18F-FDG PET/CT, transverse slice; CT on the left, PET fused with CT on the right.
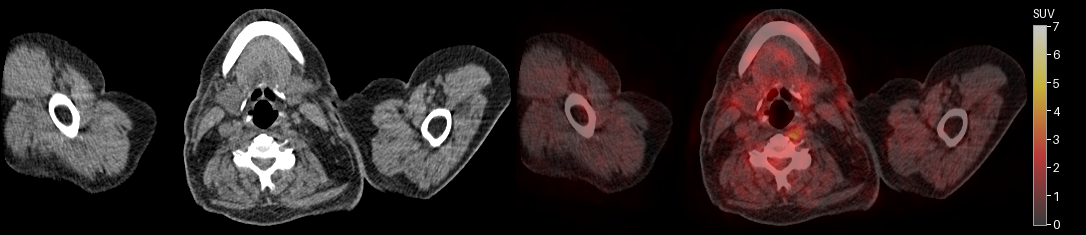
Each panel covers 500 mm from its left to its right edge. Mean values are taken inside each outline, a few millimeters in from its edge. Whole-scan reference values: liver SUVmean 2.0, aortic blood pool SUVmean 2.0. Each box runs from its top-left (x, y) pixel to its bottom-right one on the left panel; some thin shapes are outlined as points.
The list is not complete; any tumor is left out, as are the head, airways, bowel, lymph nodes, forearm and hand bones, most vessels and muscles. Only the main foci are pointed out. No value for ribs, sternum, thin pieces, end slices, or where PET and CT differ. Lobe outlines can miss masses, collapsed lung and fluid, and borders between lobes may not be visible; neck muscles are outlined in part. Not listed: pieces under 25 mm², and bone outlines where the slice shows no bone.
Level of the middle cervical spine.
Left paraspinal muscles (part), (274, 172) to (293, 191), mean SUV 1.1. Left humerus (421, 108) to (450, 146): mean SUV 0.5. Right humerus (49, 93) to (79, 138): mean SUV 0.8. The cervical vertebrae (parts of two levels) are at (254, 134) to (271, 145) and outline (274, 143) (279, 145) (277, 150) (280, 152) (291, 149) (293, 165) (275, 168) (268, 177) (274, 187) (266, 185) (261, 188) (260, 175) (247, 165) (235, 164) (234, 152) (247, 152) (253, 145) (258, 152) (265, 154), mean SUV 1.4.
There is a focus of increased uptake at the level of the middle of the neck, left of the midline, next to the spine (SUV up to 3.5 here), at (272, 128) to (284, 140).